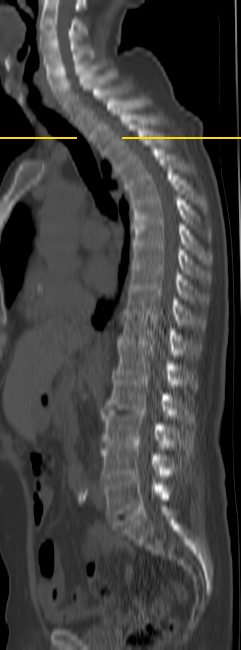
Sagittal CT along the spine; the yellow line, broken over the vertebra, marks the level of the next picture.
The slice is at T3.
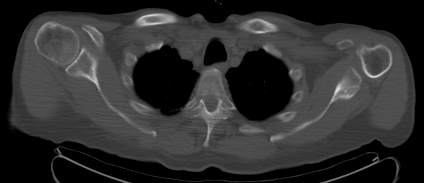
CT, axial slice, bone window.
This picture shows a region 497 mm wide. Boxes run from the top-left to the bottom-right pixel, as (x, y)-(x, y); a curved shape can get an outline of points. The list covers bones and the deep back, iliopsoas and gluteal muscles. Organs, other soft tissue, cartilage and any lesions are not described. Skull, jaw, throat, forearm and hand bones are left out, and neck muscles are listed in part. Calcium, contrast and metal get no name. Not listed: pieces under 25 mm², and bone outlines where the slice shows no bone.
Part of T2 at (210, 69)-(217, 72). T3 vertebra at (197, 74)-(224, 96). The part of T4 is at outline (218, 99) (231, 115) (213, 125) (205, 146) (207, 123) (200, 116) (187, 117) (186, 114) (201, 100) (205, 109) (213, 112) (218, 106). The left 1st rib is at (263, 45)-(280, 56). Left 2nd rib at (289, 69)-(301, 80). The left 3rd rib is at (292, 91)-(302, 102). The left 4th rib is at (276, 112)-(294, 121) and (227, 97)-(234, 109). The left 5th rib is at (241, 126)-(262, 132). Right 1st rib at (146, 42)-(162, 50). Right 2nd rib: (126, 53)-(135, 65). Right 3rd rib at (123, 75)-(131, 87). Right 4th rib: (131, 101)-(150, 114) and (186, 97)-(196, 109). Left clavicle: (242, 19)-(276, 33). The right clavicle is at (137, 14)-(176, 25). Left humerus at (358, 44)-(392, 78). Right humerus: (35, 22)-(79, 65). The left scapula is at outline (351, 69) (360, 76) (358, 89) (351, 97) (332, 102) (317, 121) (293, 134) (274, 141) (271, 139) (274, 135) (288, 133) (303, 121) (319, 116) (329, 103) (337, 84) and (339, 40)-(350, 47). Right scapula at outline (82, 47) (98, 57) (96, 75) (100, 89) (109, 103) (137, 125) (154, 131) (154, 135) (142, 132) (110, 109) (93, 83) (68, 74) (66, 66) and (82, 25)-(102, 47). Left deep back muscles: (214, 121)-(235, 143). The right deep back muscles are at (180, 118)-(205, 142).